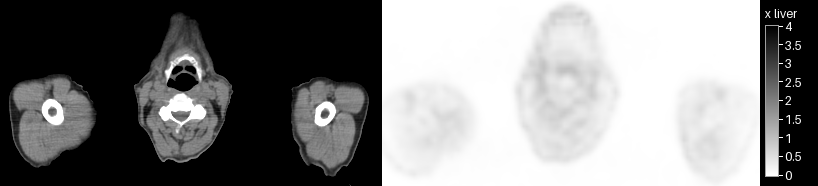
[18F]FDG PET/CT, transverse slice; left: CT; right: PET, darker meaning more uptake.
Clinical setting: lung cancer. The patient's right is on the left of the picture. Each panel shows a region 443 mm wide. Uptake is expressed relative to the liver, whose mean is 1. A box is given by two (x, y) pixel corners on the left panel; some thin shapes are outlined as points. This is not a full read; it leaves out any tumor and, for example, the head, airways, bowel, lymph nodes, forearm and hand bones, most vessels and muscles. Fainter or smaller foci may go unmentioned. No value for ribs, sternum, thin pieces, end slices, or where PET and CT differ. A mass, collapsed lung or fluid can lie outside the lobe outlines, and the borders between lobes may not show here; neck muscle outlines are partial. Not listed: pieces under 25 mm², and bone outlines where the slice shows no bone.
Middle of the neck.
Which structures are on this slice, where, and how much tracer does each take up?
On this slice:
Left humerus: (315, 102)-(334, 126); about 0.3 x liver
Right humerus: (42, 100)-(62, 124); about 0.5 x liver
Cervical vertebrae (parts of two levels): (176, 94)-(184, 97) and (159, 97)-(204, 124) and (197, 115)-(203, 118)